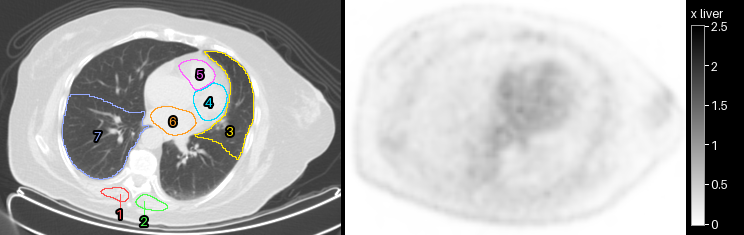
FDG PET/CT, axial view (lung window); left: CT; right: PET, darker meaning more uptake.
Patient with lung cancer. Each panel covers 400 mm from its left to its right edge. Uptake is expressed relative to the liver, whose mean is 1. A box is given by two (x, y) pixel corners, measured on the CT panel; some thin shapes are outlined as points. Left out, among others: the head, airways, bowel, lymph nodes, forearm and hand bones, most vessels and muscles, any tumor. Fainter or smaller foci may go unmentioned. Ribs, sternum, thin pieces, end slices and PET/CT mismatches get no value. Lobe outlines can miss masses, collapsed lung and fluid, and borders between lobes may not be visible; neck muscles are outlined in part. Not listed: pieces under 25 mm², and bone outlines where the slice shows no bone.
Chest.
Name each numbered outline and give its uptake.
1: right paraspinal muscles, about 0.4 x liver
2: left paraspinal muscles, about 0.4 x liver
3: upper lobe of the left lung, about 0.2 x liver
4: heart muscle
5: right ventricle, about 0.6 x liver
6: left atrium, about 0.8 x liver
7: lower lobe of the right lung, about 0.3 x liver
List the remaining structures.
Lower lobe of the left lung: (159, 135)-(238, 200); about 0.3 x liver
Middle lobe of the right lung: (70, 38)-(197, 111); about 0.2 x liver
Right atrium: (144, 66)-(166, 103); about 0.6 x liver
Aorta: (163, 76)-(188, 104) and (141, 129)-(162, 148); about 0.7 x liver
Right scapula: (37, 136)-(48, 152)
Sternum: (169, 30)-(197, 44)
Vertebrae (parts of two levels): (148, 169)-(154, 174) and (126, 178)-(132, 184) and (143, 180)-(149, 187) and (123, 183)-(149, 196)
Right ribs: (114, 34)-(136, 44) and (79, 52)-(93, 67) and (65, 75)-(72, 88) and (58, 98)-(65, 117) and (58, 139)-(77, 178) and (112, 168)-(128, 181)
Left ribs: (228, 50)-(234, 56) and (252, 79)-(258, 96) and (254, 108)-(259, 124) and (244, 133)-(252, 152) and (198, 172)-(233, 204) and (152, 177)-(169, 200)